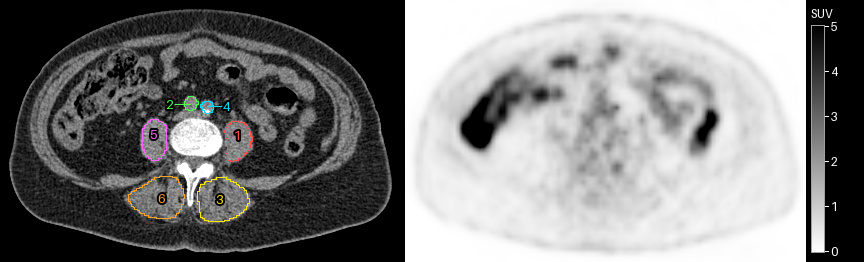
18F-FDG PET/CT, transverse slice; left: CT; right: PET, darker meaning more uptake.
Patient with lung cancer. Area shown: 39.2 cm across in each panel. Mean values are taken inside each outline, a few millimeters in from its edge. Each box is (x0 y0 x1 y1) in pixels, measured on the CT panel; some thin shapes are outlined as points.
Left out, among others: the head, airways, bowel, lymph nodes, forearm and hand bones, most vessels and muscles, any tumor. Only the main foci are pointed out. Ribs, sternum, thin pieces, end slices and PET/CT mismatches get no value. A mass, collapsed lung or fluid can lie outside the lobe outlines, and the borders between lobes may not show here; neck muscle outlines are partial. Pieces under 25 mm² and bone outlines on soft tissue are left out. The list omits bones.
Abdominal level.
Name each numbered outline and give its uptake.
1: left psoas, SUVmean 1.0
2: right common iliac artery
3: left deep back muscles, SUVmean 0.9
4: left common iliac artery
5: right psoas, SUVmean 1.1
6: right deep back muscles, SUVmean 0.9
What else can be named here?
Left common iliac vein: (188 111 199 116)
Right common iliac vein: (174 110 187 120)
There is increased uptake outside the named organs at (56 91 112 148), (291 111 311 144) and (130 90 141 98) (brightest of these: peak above SUV 5, the top of the scale).